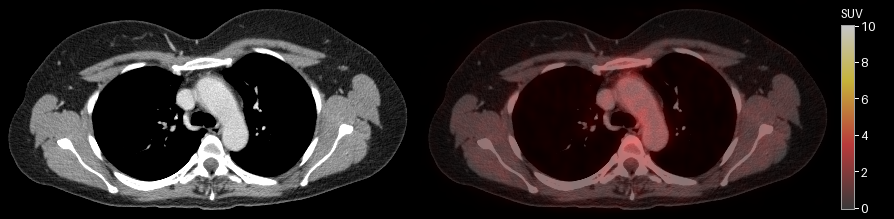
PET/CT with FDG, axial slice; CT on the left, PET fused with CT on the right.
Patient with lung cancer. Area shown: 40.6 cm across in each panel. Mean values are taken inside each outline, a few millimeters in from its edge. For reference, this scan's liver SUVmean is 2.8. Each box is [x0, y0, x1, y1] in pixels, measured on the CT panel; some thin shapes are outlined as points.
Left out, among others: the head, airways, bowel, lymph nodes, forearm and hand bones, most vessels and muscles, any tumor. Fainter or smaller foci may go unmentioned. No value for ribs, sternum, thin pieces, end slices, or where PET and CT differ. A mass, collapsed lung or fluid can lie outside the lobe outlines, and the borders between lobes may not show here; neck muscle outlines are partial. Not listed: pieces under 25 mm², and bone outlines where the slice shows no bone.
Chest.
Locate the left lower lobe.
At [231, 152, 294, 176].
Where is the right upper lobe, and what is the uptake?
At [92, 67, 203, 173]; SUVmean 0.5, well below the liver.
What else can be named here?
Left deep back muscles: [215, 178, 242, 194]; SUVmean 0.8
Vertebrae (parts of two levels): [204, 137, 220, 146] and outline 200,147 206,154 222,155 227,173 215,174 220,164 211,156 202,161 207,176 197,174 187,182 180,182 198,165 and [229, 175, 240, 182]
Sternum: [174, 58, 230, 70]
Right deep back muscles: [178, 178, 207, 196]; SUVmean 0.7
Aorta: [197, 77, 248, 151]; SUVmean 1.8, below the liver
Right ribs: [123, 63, 143, 71] and [87, 93, 97, 111] and [89, 137, 100, 159] and outline 194,155 196,162 179,180 156,188 135,188 115,176 116,172 132,180 153,183 175,174
Right lower lobe: outline 198,144 187,162 168,176 144,180 126,173 170,163 188,154
Right scapula: outline 64,138 70,141 81,160 116,188 116,191 110,191 106,183 98,175 86,168 71,150 58,144 58,141
Left ribs: [255, 49, 282, 59] and [312, 87, 320, 111] and [301, 138, 316, 163] and outline 227,156 241,170 256,177 268,178 274,183 246,181 227,166 225,163
Left scapula: outline 342,124 350,125 352,130 338,140 332,152 310,172 306,183 302,184 301,182 311,168 331,150
Left upper lobe: [224, 53, 314, 162]; SUVmean 0.5, well below the liver